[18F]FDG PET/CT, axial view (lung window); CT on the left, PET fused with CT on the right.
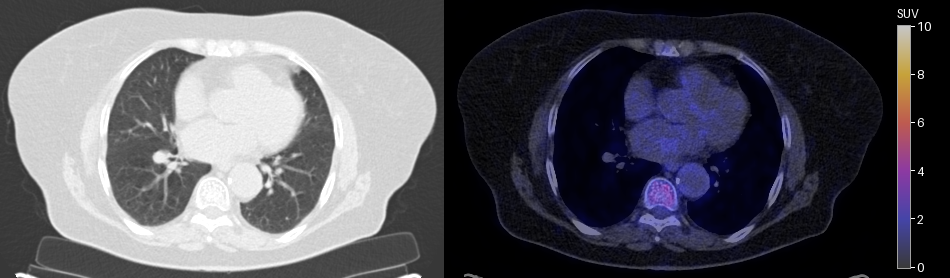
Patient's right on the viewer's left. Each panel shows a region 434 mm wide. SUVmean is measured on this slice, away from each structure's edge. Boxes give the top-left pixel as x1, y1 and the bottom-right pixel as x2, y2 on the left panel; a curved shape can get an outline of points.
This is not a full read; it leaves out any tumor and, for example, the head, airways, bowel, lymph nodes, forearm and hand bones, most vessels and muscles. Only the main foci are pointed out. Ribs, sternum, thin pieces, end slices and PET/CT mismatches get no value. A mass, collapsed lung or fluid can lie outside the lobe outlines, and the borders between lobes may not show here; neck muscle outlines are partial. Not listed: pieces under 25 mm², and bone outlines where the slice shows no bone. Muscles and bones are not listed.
The slice passes through the chest.
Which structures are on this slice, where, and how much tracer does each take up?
Anatomy and uptake:
Left lower lobe: x1=240 y1=133 x2=334 y2=233; SUVmean about 0.5
Right lower lobe: x1=106 y1=148 x2=211 y2=225 and x1=166 y1=145 x2=176 y2=152; SUVmean about 0.3
Right middle lobe: x1=107 y1=48 x2=203 y2=153; SUVmean about 0.3
Left upper lobe: x1=289 y1=66 x2=333 y2=142; SUVmean about 0.3
Right upper lobe: x1=135 y1=49 x2=165 y2=70
Myocardium: outline 271,83 293,89 300,100 300,118 288,141 279,147 264,148 258,140 270,139 283,130 291,105 285,96 277,93 253,107 238,99; SUVmean about 0.7
Left atrium: x1=186 y1=122 x2=254 y2=161; SUVmean about 1.4
Right atrium: x1=174 y1=76 x2=205 y2=121; SUVmean about 1.1
Left ventricle: x1=232 y1=94 x2=290 y2=139; SUVmean about 1.1
Right ventricle: x1=220 y1=63 x2=271 y2=95; SUVmean about 1.1
Aorta: x1=229 y1=163 x2=262 y2=198 and x1=209 y1=93 x2=230 y2=119; SUVmean about 1.4